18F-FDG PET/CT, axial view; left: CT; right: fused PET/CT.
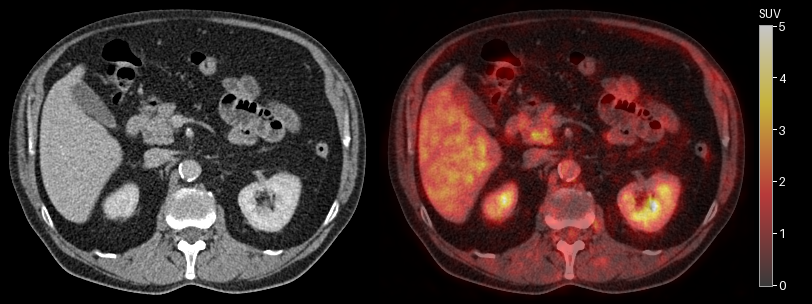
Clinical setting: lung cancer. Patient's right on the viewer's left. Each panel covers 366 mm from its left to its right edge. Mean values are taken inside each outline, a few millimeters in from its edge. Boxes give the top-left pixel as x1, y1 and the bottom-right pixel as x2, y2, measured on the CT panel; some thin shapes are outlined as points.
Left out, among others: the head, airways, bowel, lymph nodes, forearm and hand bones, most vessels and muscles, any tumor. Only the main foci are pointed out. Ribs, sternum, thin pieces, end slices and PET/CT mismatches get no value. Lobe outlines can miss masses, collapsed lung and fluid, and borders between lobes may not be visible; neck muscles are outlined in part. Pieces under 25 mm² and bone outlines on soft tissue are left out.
Abdomen.
[{"structure": "gallbladder", "location": "x1=71 y1=81 x2=113 y2=124", "uptake": "SUVmean 1.2, below the liver"}, {"structure": "left kidney", "location": "x1=238 y1=171 x2=300 y2=230", "uptake": "SUVmean 2.5, above the liver"}, {"structure": "right kidney", "location": "x1=103 y1=184 x2=139 y2=218", "uptake": "SUVmean 2.7, above the liver"}, {"structure": "liver", "location": "x1=40 y1=65 x2=122 y2=221", "uptake": "SUVmean 2.1"}, {"structure": "pancreas", "location": "x1=143 y1=102 x2=176 y2=144", "uptake": "SUVmean 1.9, similar to the liver"}, {"structure": "aorta", "location": "x1=178 y1=159 x2=200 y2=180", "uptake": "SUVmean 1.6, below the liver"}, {"structure": "inferior vena cava", "location": "x1=144 y1=148 x2=170 y2=166", "uptake": "SUVmean 1.2, below the liver"}, {"structure": "portal and splenic vein", "location": "x1=174 y1=116 x2=182 y2=126"}, {"structure": "left deep back muscles", "location": "x1=198 y1=247 x2=268 y2=280", "uptake": "SUVmean 0.9"}, {"structure": "right deep back muscles", "location": "x1=107 y1=250 x2=183 y2=281", "uptake": "SUVmean 0.8"}, {"structure": "left psoas", "location": "x1=217 y1=213 x2=223 y2=230"}, {"structure": "right psoas", "location": "x1=157 y1=216 x2=163 y2=230"}, {"structure": "vertebrae (parts of two levels)", "location": "x1=178 y1=188 x2=196 y2=193 and x1=166 y1=213 x2=214 y2=227 and x1=178 y1=241 x2=205 y2=278"}, {"structure": "right ribs", "location": "x1=41 y1=205 x2=51 y2=226 and x1=95 y1=251 x2=114 y2=257"}, {"structure": "left ribs", "location": "x1=343 y1=136 x2=350 y2=146 and x1=325 y1=201 x2=337 y2=223 and x1=266 y1=250 x2=282 y2=253"}]
Increased uptake in or close to the left kidney lies at x1=270 y1=201 x2=278 y2=212; peak above SUV 5, the top of the scale. On PET there is increased uptake at x1=123 y1=196 x2=127 y2=203, in or next to the right kidney (peak SUV 4.8 in this picture).